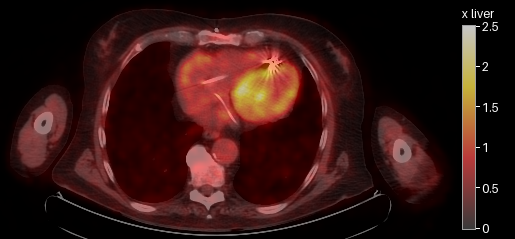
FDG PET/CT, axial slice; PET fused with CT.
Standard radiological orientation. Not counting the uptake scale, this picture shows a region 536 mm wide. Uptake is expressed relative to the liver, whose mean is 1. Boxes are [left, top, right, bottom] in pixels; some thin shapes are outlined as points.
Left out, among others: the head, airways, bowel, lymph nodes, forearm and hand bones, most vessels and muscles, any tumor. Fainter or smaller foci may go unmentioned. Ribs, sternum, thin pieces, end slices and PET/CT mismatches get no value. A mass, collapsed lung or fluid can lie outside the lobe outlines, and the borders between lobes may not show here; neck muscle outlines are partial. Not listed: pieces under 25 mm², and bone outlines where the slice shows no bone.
Thoracic level.
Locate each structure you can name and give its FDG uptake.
Structures:
- Left lower lobe: [234, 124, 320, 203]; mean uptake 0.3 times the liver's
- Right lower lobe: [107, 99, 201, 202]; mean uptake 0.3 times the liver's
- Right middle lobe: [107, 43, 171, 124]; mean uptake 0.2 times the liver's
- Left upper lobe: [281, 68, 320, 130]; mean uptake 0.2 times the liver's
- Myocardium: outline 278,60 288,63 297,72 298,90 291,107 283,116 268,123 249,125 242,122 228,103 229,87 252,68; mean uptake 1.3 times the liver's
- Left atrium: [205, 112, 221, 122]
- Right atrium: [175, 57, 222, 113]; mean uptake 0.9 times the liver's
- Left ventricle: [236, 66, 291, 115]; mean uptake 1.3 times the liver's
- Right ventricle: [205, 50, 278, 89]; mean uptake 0.8 times the liver's
- Aorta: [212, 139, 238, 164]; mean uptake 0.8 times the liver's
- Left deep back muscles: [212, 205, 248, 217]; mean uptake 0.3 times the liver's
- Right deep back muscles: [169, 204, 204, 217]; mean uptake 0.3 times the liver's
- Left humerus: [393, 139, 410, 162]; mean uptake 0.3 times the liver's
- Right humerus: [34, 112, 52, 133]; mean uptake 0.2 times the liver's
- Sternum: [199, 32, 237, 44]
- Vertebra: [191, 155, 223, 186] and [190, 194, 223, 208]
- Right ribs: [121, 45, 140, 67] and [102, 91, 109, 113] and [99, 129, 105, 148] and [104, 162, 114, 182] and [132, 203, 155, 211]
- Left ribs: [302, 57, 317, 81] and [321, 97, 326, 115] and [319, 130, 326, 150] and [302, 165, 317, 189] and [256, 204, 285, 213]